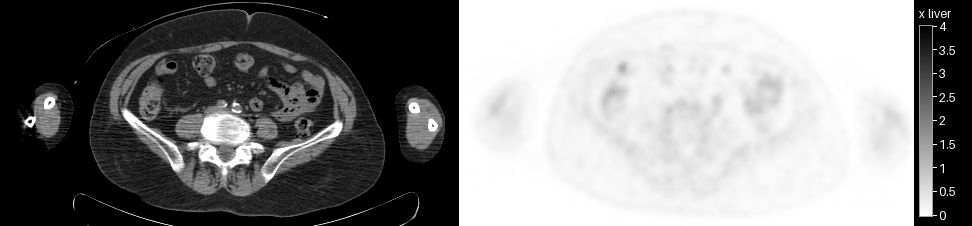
18F-FDG PET/CT, axial slice; CT on the left, PET in inverted gray scale on the right.
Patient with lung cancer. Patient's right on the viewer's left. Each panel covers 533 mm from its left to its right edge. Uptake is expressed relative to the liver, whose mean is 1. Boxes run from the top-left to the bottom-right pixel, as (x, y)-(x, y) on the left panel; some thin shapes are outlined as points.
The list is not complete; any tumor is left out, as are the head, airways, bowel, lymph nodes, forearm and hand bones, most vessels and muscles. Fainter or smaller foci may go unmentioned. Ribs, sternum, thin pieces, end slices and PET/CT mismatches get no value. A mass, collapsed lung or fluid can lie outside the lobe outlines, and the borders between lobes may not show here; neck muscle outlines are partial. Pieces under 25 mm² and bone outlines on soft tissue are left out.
Lower abdomen, at the iliac crests.
On this slice:
- Left common iliac artery: (231, 103)-(241, 112)
- Right common iliac artery: (217, 100)-(226, 108)
- Right common iliac vein: (207, 107)-(215, 113)
- Left deep back muscles: (230, 166)-(261, 194); mean uptake 0.3 times the liver's
- Right deep back muscles: (182, 158)-(219, 192); mean uptake 0.3 times the liver's
- Left gluteus medius: outline (324, 141) (329, 141) (330, 146) (315, 159) (286, 171) (279, 170) (293, 155); mean uptake 0.2 times the liver's
- Right gluteus medius: outline (136, 131) (159, 147) (165, 156) (164, 161) (136, 138)
- Left psoas: (256, 118)-(275, 138); mean uptake 0.3 times the liver's
- Right psoas: (176, 115)-(201, 137); mean uptake 0.4 times the liver's
- Left ilium: outline (336, 122) (341, 124) (337, 135) (291, 154) (278, 166) (271, 178) (265, 180) (262, 168) (275, 150) (304, 143); mean uptake 0.4 times the liver's
- Right ilium: outline (125, 110) (176, 147) (183, 163) (178, 171) (173, 169) (166, 154) (152, 139) (130, 124) (124, 116); mean uptake 0.5 times the liver's
- Vertebrae (parts of two levels): (205, 115)-(248, 143) and (188, 143)-(217, 156) and (237, 143)-(262, 158) and outline (205, 149) (207, 155) (215, 155) (224, 165) (232, 160) (236, 153) (237, 156) (240, 155) (243, 159) (244, 156) (249, 161) (247, 164) (245, 162) (233, 164) (226, 170) (226, 181) (222, 182) (221, 167) (211, 160) (201, 161) (199, 158) (199, 153) (201, 155) (202, 152) (203, 156)